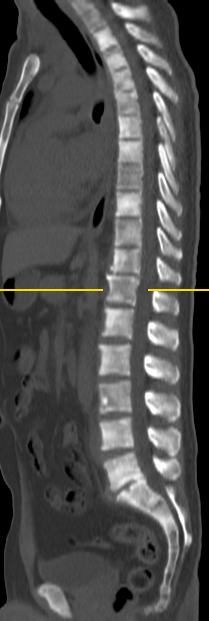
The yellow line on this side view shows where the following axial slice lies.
The slice is at T12.
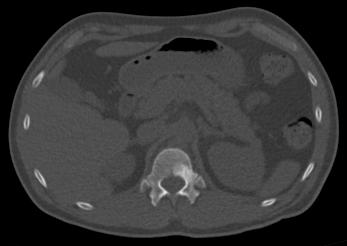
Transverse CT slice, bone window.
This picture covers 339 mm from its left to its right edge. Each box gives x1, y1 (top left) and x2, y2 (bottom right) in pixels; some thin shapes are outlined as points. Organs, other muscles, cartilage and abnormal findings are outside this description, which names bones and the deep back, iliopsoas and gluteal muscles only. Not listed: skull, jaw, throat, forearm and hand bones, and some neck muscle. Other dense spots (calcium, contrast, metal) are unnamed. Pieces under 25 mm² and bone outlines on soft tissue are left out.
T12 vertebra: x1=148 y1=148 x2=199 y2=206. Left 8th rib at x1=308 y1=71 x2=316 y2=85. The left 9th rib is at x1=316 y1=106 x2=321 y2=121. Left 10th rib at x1=302 y1=162 x2=313 y2=179. Left 11th rib at x1=262 y1=199 x2=275 y2=205. Left 12th rib at x1=196 y1=177 x2=203 y2=186. Right 8th rib at x1=33 y1=71 x2=44 y2=85. Right 9th rib at x1=23 y1=114 x2=29 y2=128. Right 10th rib: x1=34 y1=169 x2=46 y2=187. The right 11th rib is at x1=76 y1=202 x2=92 y2=208. The right 12th rib is at x1=141 y1=179 x2=149 y2=188. The left deep back muscles are at x1=179 y1=196 x2=253 y2=225. Right deep back muscles at x1=100 y1=197 x2=170 y2=225.